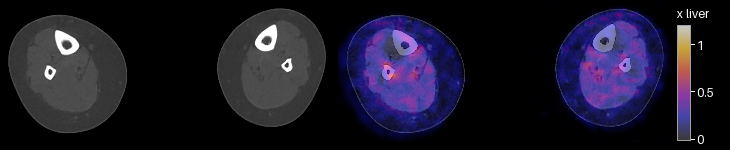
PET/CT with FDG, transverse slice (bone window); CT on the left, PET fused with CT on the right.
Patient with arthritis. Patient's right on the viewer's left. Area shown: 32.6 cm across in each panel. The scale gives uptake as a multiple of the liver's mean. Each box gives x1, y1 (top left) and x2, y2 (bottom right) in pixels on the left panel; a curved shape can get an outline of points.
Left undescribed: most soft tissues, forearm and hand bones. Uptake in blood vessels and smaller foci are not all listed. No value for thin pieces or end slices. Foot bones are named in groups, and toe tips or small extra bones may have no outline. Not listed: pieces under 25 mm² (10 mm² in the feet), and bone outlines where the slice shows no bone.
The slice passes through the lower legs.
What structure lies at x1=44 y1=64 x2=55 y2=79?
Right fibula.
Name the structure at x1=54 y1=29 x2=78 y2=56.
Right tibia, mean uptake 0.3 times the liver's.
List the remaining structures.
Left fibula: x1=282 y1=57 x2=293 y2=71
Left tibia: x1=256 y1=23 x2=278 y2=53; mean uptake 0.1 times the liver's